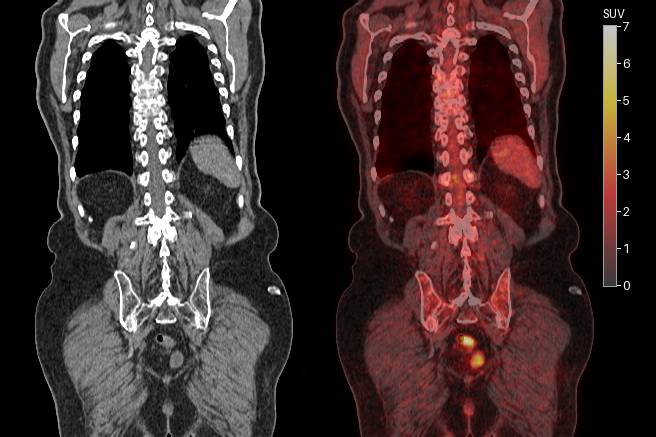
FDG PET/CT, coronal view; left: CT; right: fused PET/CT.
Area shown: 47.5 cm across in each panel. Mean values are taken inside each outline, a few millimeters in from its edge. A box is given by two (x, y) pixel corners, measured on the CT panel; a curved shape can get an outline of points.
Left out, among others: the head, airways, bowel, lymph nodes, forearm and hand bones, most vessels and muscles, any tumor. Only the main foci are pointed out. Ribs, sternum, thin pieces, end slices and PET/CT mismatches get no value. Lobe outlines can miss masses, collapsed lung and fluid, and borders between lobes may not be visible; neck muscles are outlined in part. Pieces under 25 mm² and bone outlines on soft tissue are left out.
The plane lies in the back part of the trunk.
[{"structure": "left lower lobe", "location": "(168, 38)-(231, 162)", "uptake": "SUVmean 0.8"}, {"structure": "right lower lobe", "location": "(74, 53)-(131, 175)", "uptake": "SUVmean 0.6"}, {"structure": "right upper lobe", "location": "(97, 43)-(125, 61)"}, {"structure": "spleen", "location": "(190, 139)-(239, 187)", "uptake": "SUVmean 2.3"}, {"structure": "left deep back muscles", "location": "(170, 218)-(208, 288) and (152, 0)-(172, 33)", "uptake": "SUVmean 1.2"}, {"structure": "right deep back muscles", "location": "(119, 229)-(159, 295) and (124, 0)-(145, 33)", "uptake": "SUVmean 1.2"}, {"structure": "left gluteus maximus", "location": "(189, 287)-(265, 436)", "uptake": "SUVmean 0.9"}, {"structure": "right gluteus maximus", "location": "(65, 298)-(144, 436)", "uptake": "SUVmean 0.9"}, {"structure": "left gluteus medius", "location": "(213, 281)-(214, 286)"}, {"structure": "right gluteus medius", "location": "(104, 278)-(118, 308)", "uptake": "SUVmean 0.8"}, {"structure": "left ilium", "location": "(189, 268)-(209, 327)", "uptake": "SUVmean 2.2"}, {"structure": "right ilium", "location": "(114, 270)-(139, 331)", "uptake": "SUVmean 2.0"}, {"structure": "sacrum", "location": "(134, 289)-(197, 329)", "uptake": "SUVmean 1.4"}, {"structure": "left scapula", "location": "outline (228, 0) (237, 0) (231, 9) (228, 16) (226, 17) (225, 21) (226, 24) (227, 50) (233, 60) (233, 65) (234, 66) (233, 91) (231, 91) (230, 89) (230, 84) (232, 80) (232, 64) (226, 57) (226, 28) (224, 24) (220, 20) (216, 20) (215, 18) (211, 18) (210, 20) (208, 20) (206, 16) (202, 16) (202, 13) (204, 11) (207, 11) (208, 13) (212, 13) (213, 15) (220, 15) (223, 9) (226, 7) (226, 4) (228, 3)", "uptake": "SUVmean 1.2"}, {"structure": "right scapula", "location": "outline (60, 13) (65, 13) (67, 29) (71, 32) (89, 26) (89, 31) (82, 29) (70, 39) (69, 53) (65, 60) (64, 68) (65, 98) (63, 102) (63, 68) (70, 36) (60, 25)", "uptake": "SUVmean 1.5"}, {"structure": "vertebrae (parts of 17 levels)", "location": "(146, 4)-(151, 12) and (146, 15)-(151, 25) and (166, 23)-(172, 29) and (141, 28)-(157, 38) and (128, 34)-(148, 48) and (150, 38)-(167, 48) and (136, 49)-(141, 63) and (152, 49)-(157, 63) and (135, 69)-(144, 85) and (148, 69)-(155, 83) and (136, 86)-(158, 100) and (137, 101)-(161, 117) and (138, 118)-(146, 130) and (154, 118)-(160, 128) and (156, 133)-(162, 143) and (140, 135)-(145, 145) and (159, 148)-(165, 162) and (140, 152)-(147, 166) and (162, 169)-(169, 181) and (142, 173)-(148, 185) and (165, 191)-(173, 203) and (143, 193)-(150, 205) and outline (166, 206) (169, 206) (177, 218) (174, 220) (172, 218) (167, 219) (167, 226) (172, 227) (172, 232) (169, 237) (166, 237) (161, 228) (154, 245) (150, 232) (150, 227) (153, 227) (154, 223) (140, 222) (135, 224) (134, 219) (143, 218) (149, 208) (153, 212) (153, 217) (155, 218) (156, 216) (160, 219) (166, 215) and (188, 212)-(190, 215) and (147, 227)-(153, 243) and (171, 227)-(176, 239) and (160, 238)-(169, 258) and (131, 242)-(133, 247) and (161, 259)-(169, 277) and (162, 276)-(169, 286)", "uptake": "SUVmean 2.1"}, {"structure": "right ribs", "location": "(107, 24)-(112, 27) and outline (117, 32) (125, 34) (128, 40) (123, 40) (122, 38) (103, 38) (89, 46) (91, 39) (95, 36) (111, 36) and (126, 49)-(134, 55) and (83, 53)-(90, 63) and (131, 64)-(135, 74) and (77, 71)-(85, 82) and (132, 83)-(134, 91) and (74, 90)-(80, 100) and (133, 101)-(135, 108) and (74, 111)-(78, 123) and (134, 113)-(137, 125) and (134, 131)-(138, 140) and (73, 137)-(78, 149) and (135, 154)-(137, 158) and (70, 167)-(75, 179) and (79, 204)-(82, 215) and (89, 216)-(92, 220)"}, {"structure": "left ribs", "location": "outline (175, 23) (193, 24) (194, 26) (198, 26) (205, 32) (208, 38) (204, 37) (197, 31) (193, 31) (192, 29) (178, 29) and (166, 38)-(174, 44) and (207, 45)-(215, 53) and (158, 53)-(165, 61) and (211, 58)-(219, 67) and (157, 66)-(163, 74) and (213, 73)-(222, 83) and (159, 81)-(161, 89) and (218, 88)-(226, 98) and (160, 98)-(164, 104) and (222, 105)-(228, 115) and (161, 113)-(165, 123) and (227, 126)-(231, 138) and (163, 126)-(170, 138) and (167, 148)-(170, 157) and (236, 156)-(240, 168) and (238, 195)-(242, 205)"}]
There is also increased uptake at (159, 338)-(171, 344) and (173, 356)-(179, 363) (highest among them: peak SUV 6.8 in this picture).